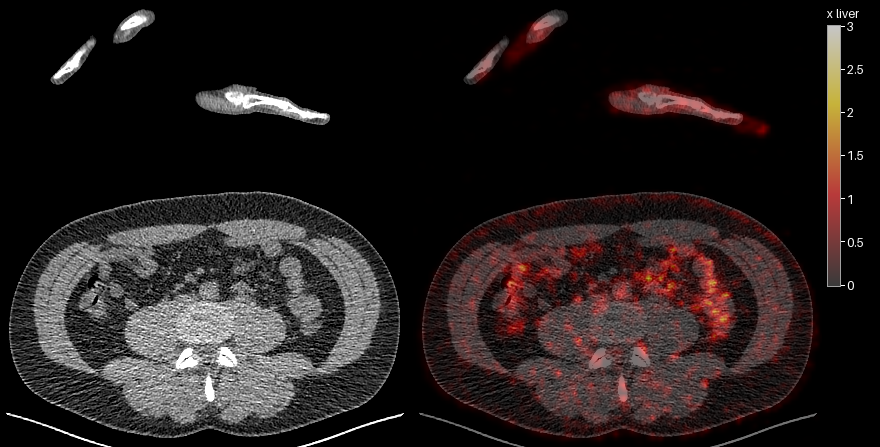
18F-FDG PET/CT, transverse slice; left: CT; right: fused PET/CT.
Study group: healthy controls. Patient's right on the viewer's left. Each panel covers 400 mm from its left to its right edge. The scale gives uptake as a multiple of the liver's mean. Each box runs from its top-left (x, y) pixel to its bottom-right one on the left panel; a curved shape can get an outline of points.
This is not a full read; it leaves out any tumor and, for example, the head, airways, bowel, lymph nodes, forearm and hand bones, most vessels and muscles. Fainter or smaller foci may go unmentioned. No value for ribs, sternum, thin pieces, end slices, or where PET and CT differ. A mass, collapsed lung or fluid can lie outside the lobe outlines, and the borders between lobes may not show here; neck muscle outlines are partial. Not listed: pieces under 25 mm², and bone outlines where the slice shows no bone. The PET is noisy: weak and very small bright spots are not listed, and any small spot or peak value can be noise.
The slice passes through the abdomen.
Aorta (199, 281) to (218, 300): mean uptake 0.7 times the liver's. The left deep back muscles are at (218, 362) to (288, 418), mean uptake 0.2 times the liver's. Right deep back muscles, (127, 367) to (202, 420), mean uptake 0.2 times the liver's. Left psoas (230, 297) to (282, 350): mean uptake 0.1 times the liver's. The right psoas is at (127, 302) to (177, 353), mean uptake 0.2 times the liver's. The vertebrae (parts of two levels) are at (220, 347) to (236, 364) and (177, 348) to (191, 367) and (220, 356) to (232, 366) and (181, 357) to (196, 367) and (206, 379) to (212, 400).